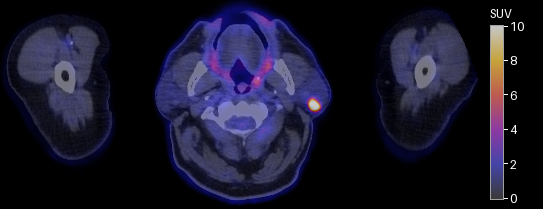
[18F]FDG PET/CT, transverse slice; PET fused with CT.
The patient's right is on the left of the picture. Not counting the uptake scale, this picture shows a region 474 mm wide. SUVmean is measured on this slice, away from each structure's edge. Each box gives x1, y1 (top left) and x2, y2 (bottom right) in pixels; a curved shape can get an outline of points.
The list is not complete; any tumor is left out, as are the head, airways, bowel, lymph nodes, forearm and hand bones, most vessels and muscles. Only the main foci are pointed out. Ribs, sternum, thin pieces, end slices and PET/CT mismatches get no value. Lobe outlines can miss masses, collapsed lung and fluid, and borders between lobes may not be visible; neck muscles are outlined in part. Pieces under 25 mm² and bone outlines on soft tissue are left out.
Level of the upper cervical spine.
Anatomy and uptake:
Left humerus: x1=415 y1=54 x2=435 y2=87; SUVmean about 0.2
Right humerus: x1=54 y1=60 x2=75 y2=92; SUVmean about 0.3
Cervical vertebrae (parts of two levels): x1=201 y1=102 x2=233 y2=125 and x1=233 y1=102 x2=264 y2=123 and x1=260 y1=103 x2=267 y2=115 and x1=231 y1=130 x2=246 y2=135
Focal uptake at the level of the upper neck, far left of the midline, at x1=307 y1=97 x2=321 y2=112: peak over SUV 10, where the scale ends. Focal uptake at the level of the upper neck, left of the midline, in front of the spine, at x1=252 y1=59 x2=271 y2=86: peak SUV 5.1 in this picture. There is a focus of increased uptake at the level of the upper neck, right of the midline, in front of the spine (peak SUV 4.3 in this picture), at x1=210 y1=56 x2=218 y2=70.